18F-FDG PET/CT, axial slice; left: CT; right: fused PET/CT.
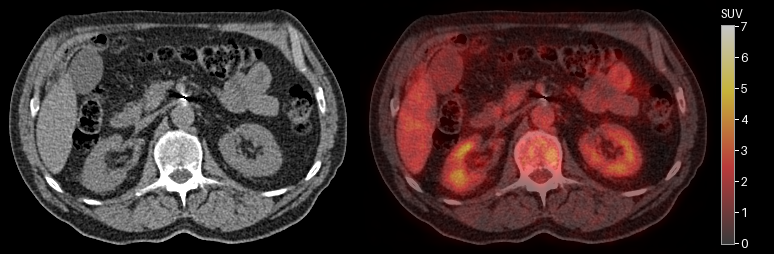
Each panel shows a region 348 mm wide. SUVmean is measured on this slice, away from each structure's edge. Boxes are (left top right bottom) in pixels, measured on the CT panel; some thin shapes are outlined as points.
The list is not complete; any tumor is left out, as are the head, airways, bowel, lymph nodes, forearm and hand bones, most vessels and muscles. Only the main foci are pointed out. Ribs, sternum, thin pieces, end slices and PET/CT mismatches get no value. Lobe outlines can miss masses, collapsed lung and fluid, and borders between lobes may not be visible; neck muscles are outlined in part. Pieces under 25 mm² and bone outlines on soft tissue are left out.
The slice passes through the abdomen.
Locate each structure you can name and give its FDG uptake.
The gallbladder is at (69 48 102 93), SUVmean about 1.6, below the liver. Left kidney, (219 123 281 176), SUVmean about 2.7, above the liver. The right kidney is at (82 134 125 192), SUVmean about 3.0, above the liver. The liver is at (37 74 76 173), SUVmean about 2.3. Pancreas (129 82 165 118): SUVmean about 1.8, below the liver. The aorta is at (171 103 193 127), SUVmean about 2.0, similar to the liver. Inferior vena cava: (136 116 153 127). Left deep back muscles, (189 187 264 227), SUVmean about 0.8. The right deep back muscles are at (100 194 178 227), SUVmean about 0.7. The left psoas is at (206 154 219 173). Right psoas at (143 157 155 179). Vertebra, (145 131 216 206), SUVmean about 2.6. Right ribs at (31 100 38 115) and (45 176 61 190) and (83 199 99 204). Left ribs: (317 88 324 112) and (306 160 321 179) and (265 188 287 195).
Increased uptake in or close to the right kidney lies at (100 145 109 155); peak SUV 4.6 in this picture.